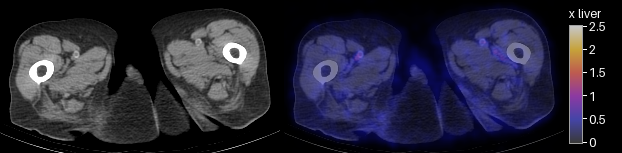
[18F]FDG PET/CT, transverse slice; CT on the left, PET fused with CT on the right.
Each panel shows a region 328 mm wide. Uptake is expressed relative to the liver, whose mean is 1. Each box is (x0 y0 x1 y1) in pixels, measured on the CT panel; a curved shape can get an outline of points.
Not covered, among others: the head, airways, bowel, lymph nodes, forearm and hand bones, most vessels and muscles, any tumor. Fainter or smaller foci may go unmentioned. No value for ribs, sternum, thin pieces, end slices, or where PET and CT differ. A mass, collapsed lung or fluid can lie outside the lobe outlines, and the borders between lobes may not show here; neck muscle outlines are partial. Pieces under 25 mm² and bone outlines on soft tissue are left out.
Level of the upper thighs, below the pelvic bones.
| Structure | Location | Uptake |
|---|---|---|
| right gluteus maximus | (41 102 74 120) | mean uptake 0.2 times the liver's |
| left femur | (223 42 246 64) | mean uptake 0.2 times the liver's |
| right femur | (29 60 53 83) | mean uptake 0.3 times the liver's |